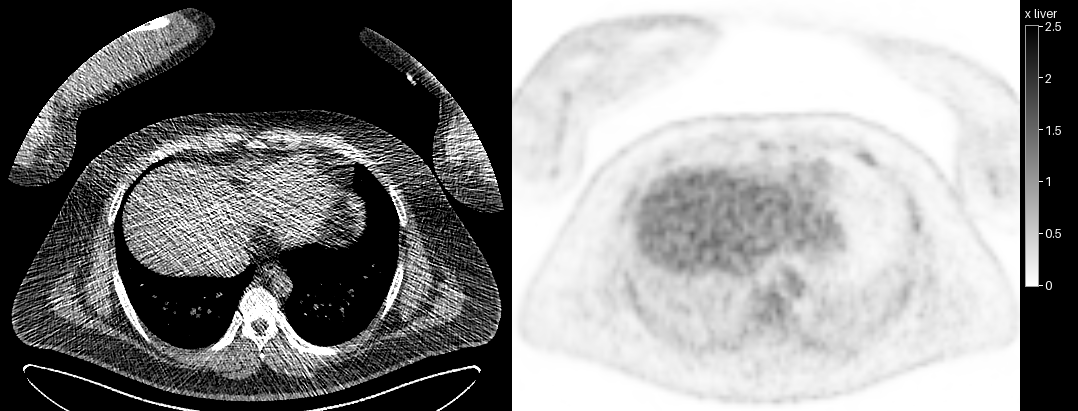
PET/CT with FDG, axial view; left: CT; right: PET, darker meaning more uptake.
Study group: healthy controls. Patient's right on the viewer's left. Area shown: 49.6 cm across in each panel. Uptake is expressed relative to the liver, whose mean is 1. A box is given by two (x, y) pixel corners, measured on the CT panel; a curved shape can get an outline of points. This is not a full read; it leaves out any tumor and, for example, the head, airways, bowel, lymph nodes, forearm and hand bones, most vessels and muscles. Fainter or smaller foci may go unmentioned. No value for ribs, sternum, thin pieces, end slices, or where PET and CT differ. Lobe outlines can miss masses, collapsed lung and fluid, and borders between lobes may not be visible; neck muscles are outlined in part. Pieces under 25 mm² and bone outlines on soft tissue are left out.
Level of the lung bases and upper abdomen.
| Structure | Location | Uptake |
|---|---|---|
| liver | (125, 164)-(245, 272) | here 1.1 times the whole liver's mean |
| left lower lobe | (283, 205)-(399, 345) | mean uptake 0.3 times the liver's |
| right lower lobe | outline (126, 194) (122, 213) (124, 238) (131, 252) (145, 265) (162, 273) (207, 273) (217, 277) (234, 277) (253, 265) (253, 275) (237, 300) (230, 324) (211, 344) (197, 348) (175, 347) (154, 335) (132, 307) (117, 266) (114, 233) | mean uptake 0.4 times the liver's |
| right middle lobe | (126, 156)-(171, 195) | - |
| left upper lobe | (352, 165)-(393, 209) | mean uptake 0.2 times the liver's |
| myocardium | (279, 180)-(329, 247) | mean uptake 0.7 times the liver's |
| right ventricle | (250, 157)-(313, 222) | mean uptake 0.7 times the liver's |
| aorta | (271, 276)-(293, 296) | mean uptake 0.9 times the liver's |
| inferior vena cava | (212, 240)-(248, 276) | mean uptake 0.9 times the liver's |
| left deep back muscles | (265, 340)-(309, 368) | mean uptake 0.3 times the liver's |
| right deep back muscles | (216, 340)-(256, 370) | mean uptake 0.3 times the liver's |
| sternum | (251, 142)-(261, 145) | - |
| vertebrae (parts of two levels) | (240, 289)-(276, 333) and (244, 332)-(273, 348) | mean uptake 0.9 times the liver's |
| right ribs | (108, 189)-(122, 222) and outline (114, 272) (121, 281) (139, 327) (147, 339) (131, 322) (120, 302) (114, 283) (116, 276) and outline (236, 313) (241, 316) (241, 324) (232, 340) (224, 348) (210, 350) (226, 334) | - |
| left ribs | (345, 147)-(353, 157) and (391, 191)-(406, 225) and (382, 266)-(401, 316) and outline (280, 314) (298, 337) (317, 348) (332, 349) (332, 353) (316, 354) (295, 348) (278, 324) | - |